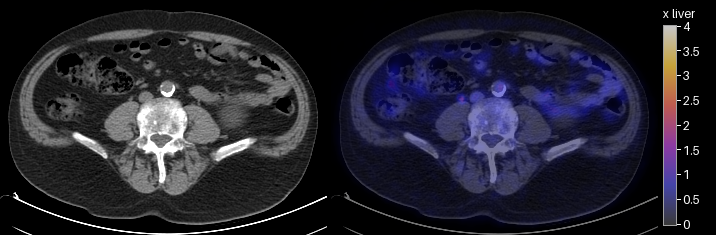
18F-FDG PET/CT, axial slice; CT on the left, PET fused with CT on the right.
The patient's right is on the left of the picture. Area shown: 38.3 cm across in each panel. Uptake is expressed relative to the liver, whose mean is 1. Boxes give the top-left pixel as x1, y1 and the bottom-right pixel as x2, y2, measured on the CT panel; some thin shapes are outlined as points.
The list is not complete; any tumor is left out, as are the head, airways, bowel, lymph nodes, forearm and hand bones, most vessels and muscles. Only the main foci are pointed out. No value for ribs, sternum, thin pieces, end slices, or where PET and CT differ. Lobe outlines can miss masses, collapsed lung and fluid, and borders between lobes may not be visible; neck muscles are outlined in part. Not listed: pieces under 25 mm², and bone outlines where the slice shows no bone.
Lower abdomen, at the iliac crests.
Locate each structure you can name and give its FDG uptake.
| Structure | Location | Uptake |
|---|---|---|
| aorta | x1=160 y1=81 x2=174 y2=94 | - |
| inferior vena cava | x1=139 y1=92 x2=153 y2=101 | - |
| left deep back muscles | x1=167 y1=154 x2=204 y2=192 | mean uptake 0.3 times the liver's |
| right deep back muscles | x1=117 y1=153 x2=156 y2=190 | mean uptake 0.3 times the liver's |
| left psoas | x1=187 y1=106 x2=217 y2=142 | mean uptake 0.3 times the liver's |
| right psoas | x1=107 y1=102 x2=136 y2=140 | mean uptake 0.3 times the liver's |
| left ilium | x1=216 y1=139 x2=254 y2=159 | - |
| right ilium | outline 74,133 94,142 103,150 105,157 77,140 73,136 | - |
| vertebra | x1=132 y1=104 x2=189 y2=182 | mean uptake 0.5 times the liver's |